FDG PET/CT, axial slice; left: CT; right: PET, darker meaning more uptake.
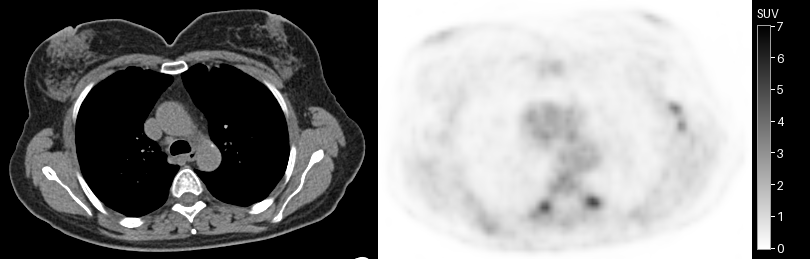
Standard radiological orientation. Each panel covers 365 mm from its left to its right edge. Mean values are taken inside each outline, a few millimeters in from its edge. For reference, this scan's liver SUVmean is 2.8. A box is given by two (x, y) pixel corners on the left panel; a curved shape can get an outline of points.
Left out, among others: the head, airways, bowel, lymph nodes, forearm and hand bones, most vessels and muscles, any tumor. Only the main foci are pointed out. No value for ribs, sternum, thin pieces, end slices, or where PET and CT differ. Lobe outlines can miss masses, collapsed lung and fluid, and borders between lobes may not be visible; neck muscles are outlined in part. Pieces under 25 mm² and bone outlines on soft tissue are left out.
Thoracic level.
On this slice:
- Left lower lobe: (197, 172)-(267, 205); SUVmean 0.6, well below the liver
- Right lower lobe: (145, 196)-(166, 212)
- Left upper lobe: (182, 64)-(287, 192); SUVmean 0.5, well below the liver
- Right upper lobe: (76, 67)-(178, 215); SUVmean 0.5, well below the liver
- Aorta: (156, 102)-(193, 135) and (196, 138)-(221, 171); SUVmean 2.1, below the liver
- Left deep back muscles: (196, 210)-(227, 229); SUVmean 1.4
- Right deep back muscles: (154, 213)-(187, 234); SUVmean 1.5
- Left scapula: outline (318, 150) (322, 151) (322, 157) (306, 172) (300, 189) (287, 201) (280, 218) (276, 219) (288, 197) (299, 186) (302, 174) (312, 155)
- Right scapula: (43, 166)-(88, 210)
- Sternum: (161, 61)-(186, 73)
- Vertebra: (173, 169)-(201, 197) and (173, 202)-(204, 220); SUVmean 2.5
- Right ribs: (73, 86)-(92, 120) and (77, 175)-(106, 212) and (122, 218)-(141, 226)
- Left ribs: (268, 86)-(286, 112) and (285, 147)-(295, 183) and (250, 199)-(270, 212)
There is a focus of increased uptake in the chest, right of the midline, next to the right lower lobe and the right deep back muscles (peak SUV 4.8 in this picture), at (163, 203)-(170, 210).